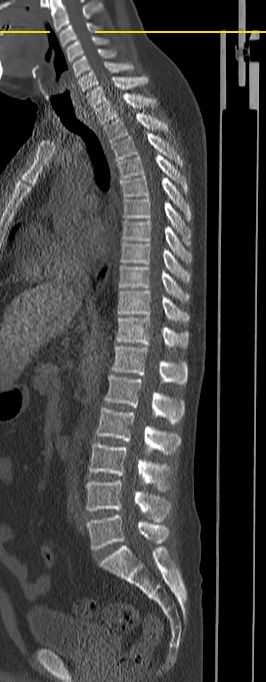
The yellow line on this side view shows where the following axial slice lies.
The line crosses the C3 vertebral body.
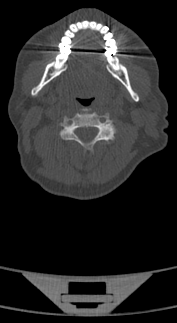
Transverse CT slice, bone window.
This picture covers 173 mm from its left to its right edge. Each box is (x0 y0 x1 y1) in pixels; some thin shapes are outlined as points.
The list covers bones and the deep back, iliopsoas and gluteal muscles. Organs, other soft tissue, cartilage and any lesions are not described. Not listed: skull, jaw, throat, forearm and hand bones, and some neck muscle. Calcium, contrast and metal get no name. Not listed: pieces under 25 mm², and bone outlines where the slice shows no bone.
Structures:
- C3 vertebra: (60 112 113 153)